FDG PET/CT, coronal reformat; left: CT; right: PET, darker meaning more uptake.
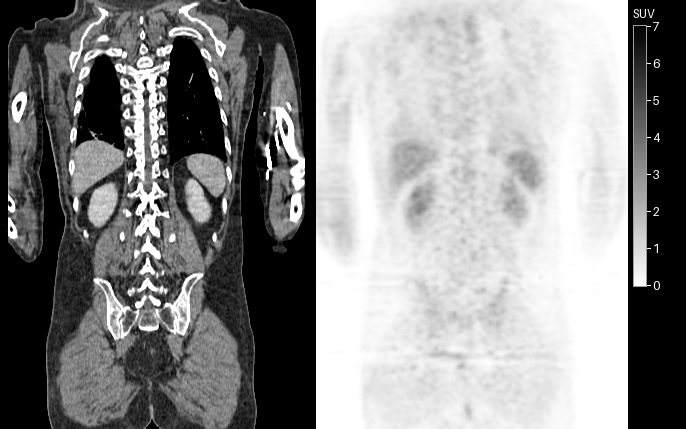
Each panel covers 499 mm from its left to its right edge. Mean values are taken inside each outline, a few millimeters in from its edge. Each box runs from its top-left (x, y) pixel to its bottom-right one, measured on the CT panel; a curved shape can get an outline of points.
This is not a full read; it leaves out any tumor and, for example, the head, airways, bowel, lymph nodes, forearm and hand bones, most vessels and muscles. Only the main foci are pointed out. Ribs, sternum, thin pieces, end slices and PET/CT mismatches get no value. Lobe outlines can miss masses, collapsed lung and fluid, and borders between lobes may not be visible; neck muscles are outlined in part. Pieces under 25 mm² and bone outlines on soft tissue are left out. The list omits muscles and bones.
The plane lies in the back part of the trunk.
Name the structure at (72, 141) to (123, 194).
Liver, mean SUV 2.2.
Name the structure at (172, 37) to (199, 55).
Upper lobe of the left lung.
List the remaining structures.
Left kidney: (185, 178) to (210, 222); mean SUV 2.2
Right kidney: (87, 182) to (116, 226); mean SUV 2.7
Spleen: (186, 154) to (225, 196); mean SUV 2.4
Upper lobe of the right lung: (90, 56) to (114, 76)
Lower lobe of the left lung: (167, 51) to (225, 162); mean SUV 1.0
Lower lobe of the right lung: (77, 73) to (123, 149); mean SUV 1.0